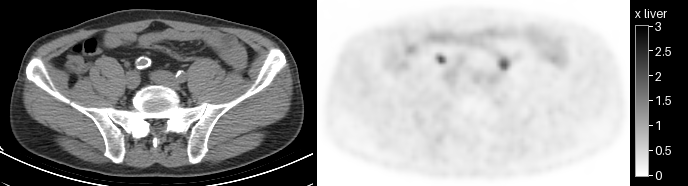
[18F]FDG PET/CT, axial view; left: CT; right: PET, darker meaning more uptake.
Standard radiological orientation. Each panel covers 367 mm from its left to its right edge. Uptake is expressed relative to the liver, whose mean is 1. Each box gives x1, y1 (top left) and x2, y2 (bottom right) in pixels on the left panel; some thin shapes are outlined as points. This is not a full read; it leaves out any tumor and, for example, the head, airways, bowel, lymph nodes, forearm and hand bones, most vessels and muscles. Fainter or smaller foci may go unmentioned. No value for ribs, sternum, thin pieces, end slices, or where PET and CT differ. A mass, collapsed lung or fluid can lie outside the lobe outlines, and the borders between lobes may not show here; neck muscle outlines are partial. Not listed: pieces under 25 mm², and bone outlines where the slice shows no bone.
Pelvic level.
| Structure | Location | Uptake |
|---|---|---|
| left iliac artery | x1=174 y1=71 x2=185 y2=82 | - |
| right iliac artery | x1=136 y1=56 x2=150 y2=68 | - |
| left iliac vein | x1=151 y1=71 x2=179 y2=90 | mean uptake 0.6 times the liver's |
| right common iliac vein | x1=125 y1=70 x2=139 y2=88 | mean uptake 0.7 times the liver's |
| left deep back muscles | x1=161 y1=138 x2=185 y2=165 | mean uptake 0.3 times the liver's |
| right deep back muscles | x1=126 y1=139 x2=153 y2=165 | mean uptake 0.2 times the liver's |
| left gluteus maximus | x1=209 y1=134 x2=260 y2=159 | mean uptake 0.3 times the liver's |
| right gluteus maximus | x1=55 y1=138 x2=102 y2=162 | mean uptake 0.3 times the liver's |
| left gluteus medius | x1=212 y1=74 x2=289 y2=142 | mean uptake 0.3 times the liver's |
| right gluteus medius | x1=24 y1=84 x2=102 y2=146 | mean uptake 0.3 times the liver's |
| left iliopsoas | x1=186 y1=60 x2=262 y2=102 | mean uptake 0.2 times the liver's |
| right iliopsoas | x1=51 y1=58 x2=124 y2=106 | mean uptake 0.3 times the liver's |
| left ilium | outline 272,50 278,50 284,57 282,67 266,86 217,118 208,134 206,151 199,161 191,162 188,155 189,139 208,105 226,104 247,92 257,82 | mean uptake 0.3 times the liver's |
| right ilium | outline 34,59 41,62 53,86 66,98 88,108 106,109 107,117 123,139 124,154 120,162 105,155 106,144 103,136 89,116 28,78 26,69 | mean uptake 0.4 times the liver's |
| sacrum | x1=107 y1=104 x2=205 y2=136 | mean uptake 0.3 times the liver's |
| vertebra | x1=133 y1=86 x2=177 y2=107 and x1=138 y1=132 x2=145 y2=136 | - |